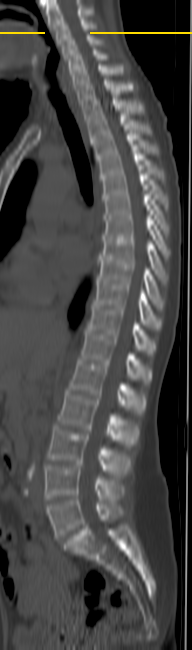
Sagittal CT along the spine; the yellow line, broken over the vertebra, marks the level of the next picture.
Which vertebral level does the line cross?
The slice is at C3.
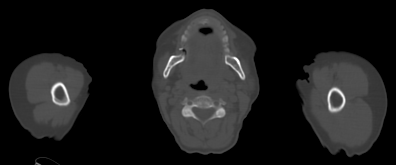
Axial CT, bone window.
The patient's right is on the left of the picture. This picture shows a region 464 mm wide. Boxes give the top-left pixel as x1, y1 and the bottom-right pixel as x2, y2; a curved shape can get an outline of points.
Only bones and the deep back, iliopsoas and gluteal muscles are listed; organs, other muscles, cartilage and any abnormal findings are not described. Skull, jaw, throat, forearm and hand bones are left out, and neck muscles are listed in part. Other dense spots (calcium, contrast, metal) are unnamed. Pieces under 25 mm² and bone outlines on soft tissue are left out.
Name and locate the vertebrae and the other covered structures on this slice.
Structures:
- C3 vertebra: x1=181 y1=95 x2=225 y2=119
- Left humerus: x1=327 y1=86 x2=345 y2=112
- Right humerus: x1=51 y1=81 x2=69 y2=106